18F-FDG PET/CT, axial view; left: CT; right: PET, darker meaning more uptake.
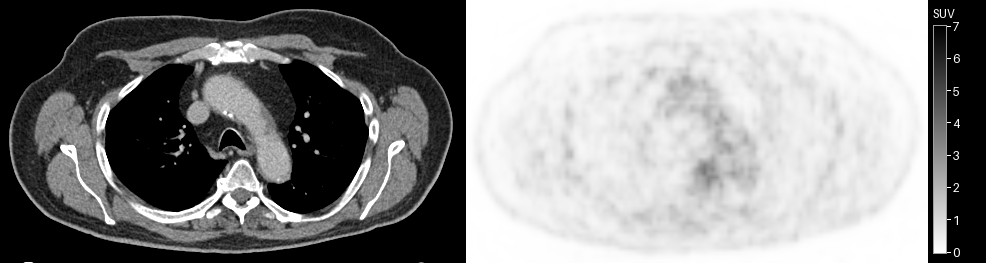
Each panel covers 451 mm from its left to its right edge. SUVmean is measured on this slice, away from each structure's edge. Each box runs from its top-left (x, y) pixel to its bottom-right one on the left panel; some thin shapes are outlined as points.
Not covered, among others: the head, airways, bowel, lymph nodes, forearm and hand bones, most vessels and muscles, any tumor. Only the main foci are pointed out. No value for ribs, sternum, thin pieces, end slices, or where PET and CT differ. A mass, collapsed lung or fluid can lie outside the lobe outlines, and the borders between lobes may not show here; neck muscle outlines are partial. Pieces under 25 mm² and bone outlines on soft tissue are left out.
Chest.
The left lower lobe is at (268, 165) to (352, 212), SUVmean about 0.7. Right lower lobe (134, 171) to (220, 210): SUVmean about 0.7. Left upper lobe, (281, 62) to (367, 175), SUVmean about 0.6. The right upper lobe is at (107, 65) to (226, 190), SUVmean about 0.6. The aorta is at outline (214, 76) (232, 77) (257, 97) (267, 124) (280, 137) (289, 154) (289, 175) (283, 181) (271, 181) (262, 173) (256, 156) (258, 147) (247, 127) (235, 116) (214, 109) (205, 98) (205, 84), SUVmean about 1.6. Left deep back muscles (247, 210) to (278, 230): SUVmean about 1.0. The right deep back muscles are at (198, 210) to (237, 230), SUVmean about 1.3. The left scapula is at outline (396, 141) (402, 141) (403, 146) (391, 157) (387, 180) (377, 198) (361, 218) (367, 204) (376, 196) (384, 181) (388, 170) (388, 149). Right scapula: outline (62, 145) (72, 145) (75, 148) (79, 175) (86, 186) (99, 198) (106, 214) (113, 221) (112, 223) (106, 222) (99, 202) (79, 181) (76, 165) (62, 151). Sternum: (210, 42) to (250, 63). Vertebrae (parts of two levels), (224, 160) to (258, 190) and (224, 194) to (235, 203) and (247, 197) to (257, 203) and (222, 199) to (258, 221), SUVmean about 2.7. Right ribs at (119, 77) to (140, 98) and (97, 105) to (109, 132) and (97, 145) to (116, 189) and outline (218, 186) (223, 187) (223, 193) (198, 217) (159, 221) (136, 209) (136, 205) (140, 205) (148, 210) (168, 213) (189, 210) (210, 198). Left ribs at (321, 67) to (344, 87) and (361, 94) to (372, 113) and (370, 120) to (377, 143) and outline (367, 160) (369, 166) (357, 190) (340, 209) (321, 220) (280, 220) (257, 193) (261, 187) (267, 199) (304, 219) (320, 217) (341, 203) (359, 168).